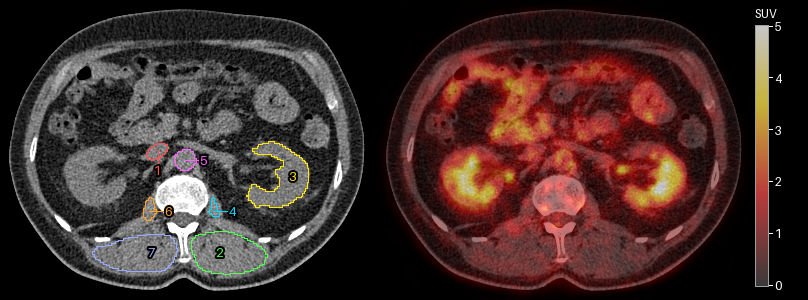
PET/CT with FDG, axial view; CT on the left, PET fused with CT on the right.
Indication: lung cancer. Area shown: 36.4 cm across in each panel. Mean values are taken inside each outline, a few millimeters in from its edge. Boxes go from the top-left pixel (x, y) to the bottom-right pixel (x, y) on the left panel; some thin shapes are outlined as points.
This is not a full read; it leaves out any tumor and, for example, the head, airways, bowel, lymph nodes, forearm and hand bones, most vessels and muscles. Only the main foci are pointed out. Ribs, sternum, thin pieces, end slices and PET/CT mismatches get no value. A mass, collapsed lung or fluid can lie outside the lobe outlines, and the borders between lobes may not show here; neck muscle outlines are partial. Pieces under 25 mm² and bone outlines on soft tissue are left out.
The slice passes through the abdomen.
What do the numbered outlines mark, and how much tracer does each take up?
1: inferior vena cava, SUVmean 1.9
2: left deep back muscles, SUVmean 0.6
3: left kidney, SUVmean 3.2
4: left psoas
5: aorta, SUVmean 2.1
6: right psoas
7: right deep back muscles, SUVmean 0.8
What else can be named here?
Right kidney: (65, 146) to (125, 205); SUVmean 3.0
Pancreas: (137, 120) to (176, 143); SUVmean 2.6
Vertebra: (155, 175) to (208, 214) and (169, 223) to (196, 260); SUVmean 1.3
Right ribs: (31, 137) to (36, 159) and (55, 215) to (70, 230) and (95, 237) to (108, 240)
Left ribs: (329, 101) to (336, 108) and (334, 160) to (341, 187) and (289, 226) to (305, 239) and (260, 237) to (270, 242)
On PET there is increased uptake at (277, 180) to (288, 193), in or next to the left kidney (peak above SUV 5, the top of the scale).